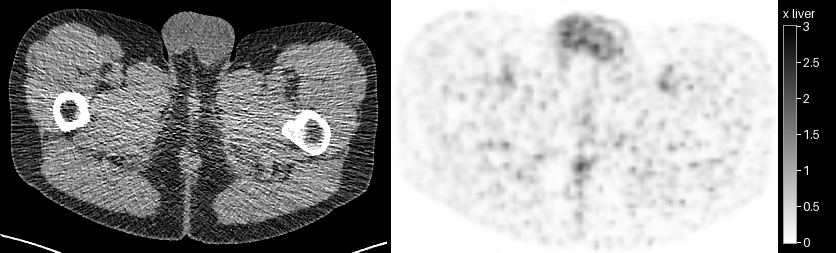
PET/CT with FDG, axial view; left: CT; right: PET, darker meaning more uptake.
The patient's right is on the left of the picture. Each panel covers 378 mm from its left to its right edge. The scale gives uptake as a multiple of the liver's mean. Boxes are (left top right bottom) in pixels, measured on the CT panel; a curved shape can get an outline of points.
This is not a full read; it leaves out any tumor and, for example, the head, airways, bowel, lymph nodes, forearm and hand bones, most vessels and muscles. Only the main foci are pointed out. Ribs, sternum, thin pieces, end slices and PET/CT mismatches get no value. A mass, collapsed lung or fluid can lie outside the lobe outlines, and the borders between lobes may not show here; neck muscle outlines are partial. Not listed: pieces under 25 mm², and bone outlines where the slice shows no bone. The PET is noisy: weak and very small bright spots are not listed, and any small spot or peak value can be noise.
Upper thighs.
Left gluteus maximus, (216 164 337 223), mean uptake 0.2 times the liver's. Right gluteus maximus (43 144 157 214): mean uptake 0.2 times the liver's. The left femur is at (282 110 330 155), mean uptake 0.2 times the liver's. Right femur (53 92 89 131): mean uptake 0.2 times the liver's.